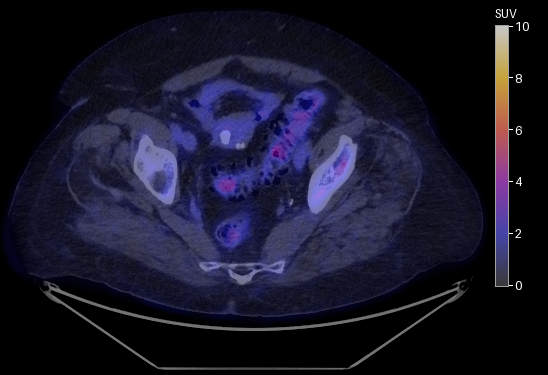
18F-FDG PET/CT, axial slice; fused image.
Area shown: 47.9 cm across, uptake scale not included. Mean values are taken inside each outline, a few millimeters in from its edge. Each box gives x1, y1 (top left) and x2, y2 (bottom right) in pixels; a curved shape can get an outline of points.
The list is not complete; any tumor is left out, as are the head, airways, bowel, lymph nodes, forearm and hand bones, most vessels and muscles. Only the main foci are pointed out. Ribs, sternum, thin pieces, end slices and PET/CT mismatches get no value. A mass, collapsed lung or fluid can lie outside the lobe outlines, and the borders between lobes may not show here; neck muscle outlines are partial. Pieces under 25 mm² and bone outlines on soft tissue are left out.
The slice passes through the pelvis.
On this slice:
- Left external iliac artery: x1=304 y1=140 x2=311 y2=152
- Right external iliac or femoral artery: x1=170 y1=123 x2=180 y2=139
- Left external iliac vein: x1=293 y1=145 x2=306 y2=169
- Right external iliac or femoral vein: x1=180 y1=132 x2=195 y2=151
- Left gluteus maximus: x1=284 y1=209 x2=396 y2=280; mean SUV 0.7
- Right gluteus maximus: x1=78 y1=203 x2=199 y2=282; mean SUV 0.7
- Left gluteus medius: x1=330 y1=141 x2=416 y2=220; mean SUV 0.7
- Right gluteus medius: x1=80 y1=152 x2=118 y2=203; mean SUV 0.6
- Left gluteus minimus: outline 370,140 386,144 382,155 366,177 336,197 338,189 356,170 362,149; mean SUV 0.6
- Right gluteus minimus: outline 116,144 122,148 129,168 148,194 134,190 113,167 110,152; mean SUV 0.6
- Left iliopsoas muscle: x1=308 y1=119 x2=360 y2=167; mean SUV 0.7
- Right iliopsoas muscle: x1=127 y1=114 x2=175 y2=152; mean SUV 0.8
- Left iliac bone: x1=308 y1=136 x2=355 y2=212; mean SUV 2.0
- Right iliac bone and acetabulum: x1=133 y1=136 x2=176 y2=203; mean SUV 1.3
- Sacrum: x1=199 y1=261 x2=284 y2=283; mean SUV 0.8